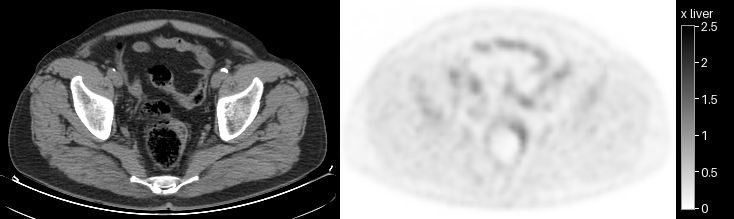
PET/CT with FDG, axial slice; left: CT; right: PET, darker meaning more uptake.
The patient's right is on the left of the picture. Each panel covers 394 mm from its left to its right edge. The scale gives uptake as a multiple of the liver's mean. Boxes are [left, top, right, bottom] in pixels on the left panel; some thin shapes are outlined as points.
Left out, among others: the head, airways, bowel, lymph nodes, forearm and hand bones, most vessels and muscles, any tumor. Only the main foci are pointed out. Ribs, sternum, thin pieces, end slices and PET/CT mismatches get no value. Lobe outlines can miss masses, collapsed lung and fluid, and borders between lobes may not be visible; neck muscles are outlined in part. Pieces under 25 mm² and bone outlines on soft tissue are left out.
Pelvis.
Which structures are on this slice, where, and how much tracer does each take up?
Outlined structures:
Left external iliac artery: [220, 68, 227, 77]
Right external iliac artery: [107, 69, 114, 76]
Left external iliac vein: [210, 73, 222, 88]
Right external iliac vein: [112, 73, 122, 87]
Left gluteus maximus: [197, 143, 296, 192]; mean uptake 0.2 times the liver's
Right gluteus maximus: [38, 139, 132, 193]; mean uptake 0.3 times the liver's
Left gluteus medius: [241, 92, 303, 148]; mean uptake 0.3 times the liver's
Right gluteus medius: [31, 91, 68, 143]; mean uptake 0.3 times the liver's
Left gluteus minimus: outline 275,86 281,86 285,91 275,109 256,129 245,135 246,129 263,108 269,91; mean uptake 0.3 times the liver's
Right gluteus minimus: outline 54,82 63,88 70,108 87,133 74,128 55,106 50,91 50,85; mean uptake 0.3 times the liver's
Left iliopsoas: [220, 62, 278, 95]; mean uptake 0.3 times the liver's
Right iliopsoas: [59, 61, 112, 98]; mean uptake 0.3 times the liver's
Left ilium: [217, 78, 262, 140]; mean uptake 0.4 times the liver's
Right ilium: [70, 76, 112, 139]; mean uptake 0.5 times the liver's
Sacrum: [130, 176, 197, 192]; mean uptake 0.2 times the liver's